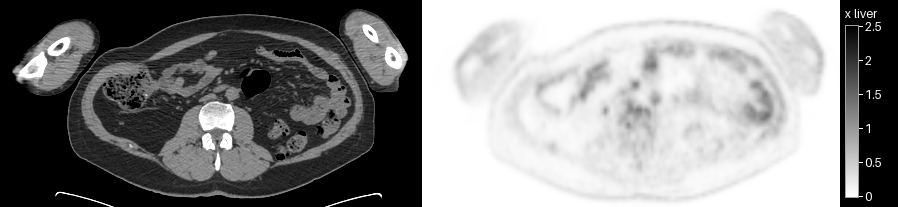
18F-FDG PET/CT, axial view; left: CT; right: PET, darker meaning more uptake.
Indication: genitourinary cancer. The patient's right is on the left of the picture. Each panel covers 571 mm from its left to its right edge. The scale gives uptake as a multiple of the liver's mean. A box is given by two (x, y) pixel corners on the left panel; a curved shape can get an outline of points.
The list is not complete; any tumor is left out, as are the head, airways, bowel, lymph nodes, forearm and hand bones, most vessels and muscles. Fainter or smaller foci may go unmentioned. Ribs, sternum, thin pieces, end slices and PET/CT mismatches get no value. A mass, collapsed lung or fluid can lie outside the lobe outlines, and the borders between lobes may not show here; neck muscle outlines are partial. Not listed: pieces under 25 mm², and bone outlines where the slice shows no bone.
Abdomen.
Structures:
- Aorta: (225, 87)-(237, 99); about 0.6 x liver
- IVC: (203, 94)-(214, 99)
- Left paraspinal muscles: (223, 147)-(265, 179); about 0.2 x liver
- Right paraspinal muscles: (166, 146)-(212, 177); about 0.2 x liver
- Left psoas muscle: (235, 108)-(252, 139); about 0.2 x liver
- Right psoas muscle: (180, 108)-(198, 138); about 0.3 x liver
- Vertebrae (parts of two levels): (199, 102)-(234, 130) and (223, 132)-(232, 148) and (202, 134)-(210, 148) and (206, 139)-(214, 148) and (221, 139)-(227, 148) and (215, 155)-(220, 169); about 0.9 x liver